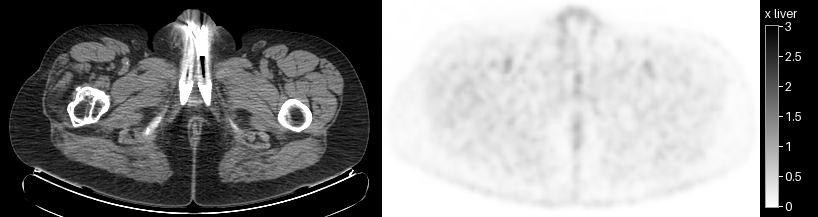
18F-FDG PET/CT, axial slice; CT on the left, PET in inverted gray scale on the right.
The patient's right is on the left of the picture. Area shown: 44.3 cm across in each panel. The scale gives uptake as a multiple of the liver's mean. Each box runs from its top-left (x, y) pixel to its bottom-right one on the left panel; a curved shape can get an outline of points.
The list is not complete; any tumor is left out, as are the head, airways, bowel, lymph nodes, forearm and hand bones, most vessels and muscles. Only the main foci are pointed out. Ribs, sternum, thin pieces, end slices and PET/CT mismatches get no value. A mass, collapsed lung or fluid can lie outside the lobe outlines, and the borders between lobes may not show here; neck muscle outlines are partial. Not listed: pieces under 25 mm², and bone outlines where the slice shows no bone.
Pelvic level.
On this slice:
Left gluteus maximus: (221, 140) to (320, 181); mean uptake 0.2 times the liver's
Right gluteus maximus: (57, 134) to (167, 180); mean uptake 0.3 times the liver's
Left inferior pubic (ischiopubic) ramus and ischium: (231, 122) to (237, 129)
Right ischium: (145, 117) to (160, 134)
Left femur: (277, 99) to (311, 131); mean uptake 0.3 times the liver's
Right femur: (67, 86) to (109, 126); mean uptake 0.4 times the liver's